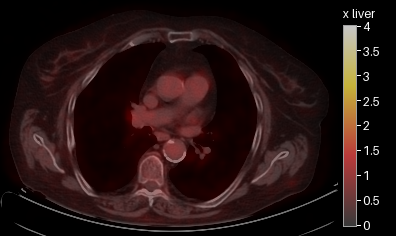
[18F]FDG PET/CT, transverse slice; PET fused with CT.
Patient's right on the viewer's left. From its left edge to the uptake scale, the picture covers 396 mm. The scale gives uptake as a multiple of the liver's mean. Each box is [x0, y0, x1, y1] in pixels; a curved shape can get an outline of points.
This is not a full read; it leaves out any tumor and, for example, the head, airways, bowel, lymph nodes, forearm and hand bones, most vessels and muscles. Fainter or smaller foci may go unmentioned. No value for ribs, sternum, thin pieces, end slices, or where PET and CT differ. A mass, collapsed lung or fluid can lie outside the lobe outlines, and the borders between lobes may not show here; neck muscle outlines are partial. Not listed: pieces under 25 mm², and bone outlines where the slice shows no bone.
Thoracic level.
On this slice:
- Left lower lobe: [171, 139, 250, 199]; mean uptake 0.2 times the liver's
- Right lower lobe: [75, 118, 156, 190]; mean uptake 0.2 times the liver's
- Right middle lobe: [75, 84, 138, 122]; mean uptake 0.2 times the liver's
- Left upper lobe: [197, 45, 255, 144]; mean uptake 0.2 times the liver's
- Right upper lobe: [90, 44, 163, 93]; mean uptake 0.2 times the liver's
- Aorta: [157, 75, 182, 98] and [163, 140, 185, 162]; mean uptake 0.8 times the liver's
- Pulmonary artery: [135, 107, 175, 125] and [181, 76, 206, 104] and [204, 148, 209, 152]; mean uptake 0.7 times the liver's
- Left deep back muscles: [155, 199, 181, 213]
- Right deep back muscles: [117, 197, 146, 210]; mean uptake 0.3 times the liver's
- Left scapula: [253, 151, 287, 181]
- Right scapula: [34, 134, 62, 171]
- Sternum: [168, 32, 192, 42]
- Vertebrae (parts of two levels): [139, 156, 162, 185] and [130, 189, 170, 201] and [149, 199, 152, 204]; mean uptake 0.6 times the liver's
- Right ribs: [82, 68, 98, 85] and [68, 96, 75, 112] and [67, 125, 73, 151] and [75, 172, 95, 196]
- Left ribs: [241, 68, 252, 84] and [255, 96, 261, 112] and [252, 127, 260, 154] and outline 236,179 239,180 237,185 221,202 211,207 196,206 218,197